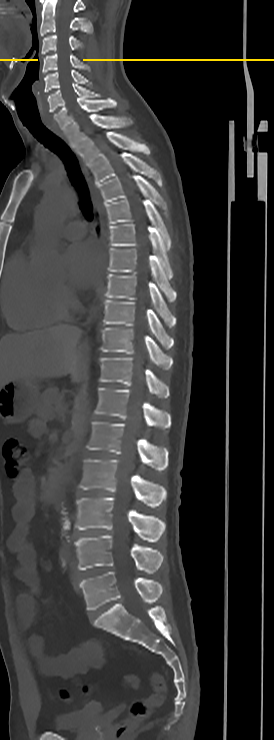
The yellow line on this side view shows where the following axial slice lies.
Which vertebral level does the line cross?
The line runs through the body of C4.
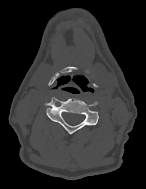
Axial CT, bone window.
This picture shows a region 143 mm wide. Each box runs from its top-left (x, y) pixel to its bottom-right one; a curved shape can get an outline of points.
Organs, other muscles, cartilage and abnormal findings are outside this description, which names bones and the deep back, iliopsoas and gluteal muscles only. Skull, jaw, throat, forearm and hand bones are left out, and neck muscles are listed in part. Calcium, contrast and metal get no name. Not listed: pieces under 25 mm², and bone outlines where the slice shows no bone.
On this slice:
C4 vertebra: (45, 99) to (98, 136) and (45, 98) to (55, 106)